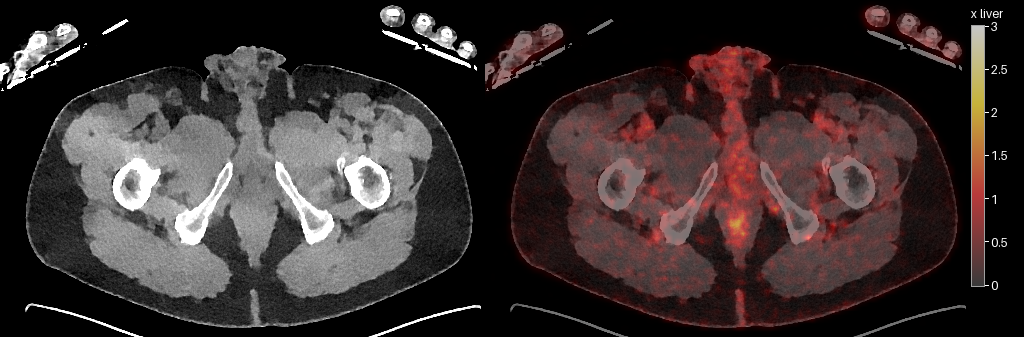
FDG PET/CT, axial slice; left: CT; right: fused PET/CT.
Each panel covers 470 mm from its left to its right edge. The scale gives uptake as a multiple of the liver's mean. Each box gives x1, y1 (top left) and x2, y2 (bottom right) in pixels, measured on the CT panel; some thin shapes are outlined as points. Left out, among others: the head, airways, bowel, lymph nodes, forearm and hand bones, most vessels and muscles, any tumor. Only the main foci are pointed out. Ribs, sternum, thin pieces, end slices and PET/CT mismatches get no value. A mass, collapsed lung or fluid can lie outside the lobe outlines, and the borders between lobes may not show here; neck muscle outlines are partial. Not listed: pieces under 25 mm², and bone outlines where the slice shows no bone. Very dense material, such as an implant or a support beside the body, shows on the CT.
Pelvic level.
Left gluteus maximus, x1=281 y1=209 x2=411 y2=294, mean uptake 0.2 times the liver's. The right gluteus maximus is at x1=89 y1=214 x2=227 y2=294, mean uptake 0.2 times the liver's. The left iliopsoas is at x1=348 y1=141 x2=362 y2=156. The left inferior pubic (ischiopubic) ramus and ischium are at outline 276,162 286,169 302,199 319,211 331,214 332,230 320,241 310,244 305,238 298,209 276,178, mean uptake 0.2 times the liver's. The right inferior pubic (ischiopubic) ramus and ischium are at outline 227,163 231,163 228,184 209,212 201,238 195,244 187,244 176,231 176,217 181,212 191,211 210,195, mean uptake 0.3 times the liver's. Left femur x1=339 y1=156 x2=390 y2=207: mean uptake 0.1 times the liver's. Right femur x1=112 y1=156 x2=160 y2=208: mean uptake 0.2 times the liver's.